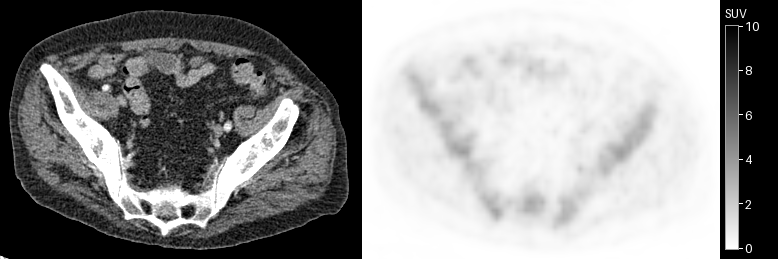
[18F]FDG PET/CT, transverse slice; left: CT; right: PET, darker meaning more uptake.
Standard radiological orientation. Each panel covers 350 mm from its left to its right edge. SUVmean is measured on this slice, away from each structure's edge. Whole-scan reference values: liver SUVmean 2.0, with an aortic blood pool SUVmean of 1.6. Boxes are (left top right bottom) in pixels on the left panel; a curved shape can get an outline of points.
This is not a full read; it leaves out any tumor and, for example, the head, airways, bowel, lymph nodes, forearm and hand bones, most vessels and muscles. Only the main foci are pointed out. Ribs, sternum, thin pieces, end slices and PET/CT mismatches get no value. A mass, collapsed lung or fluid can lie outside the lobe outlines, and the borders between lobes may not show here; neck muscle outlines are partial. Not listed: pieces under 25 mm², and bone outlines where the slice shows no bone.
The slice passes through the pelvis.
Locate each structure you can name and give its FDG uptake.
Outlined structures:
Left iliac artery: (224 122 232 130)
Right iliac artery: (102 85 109 90)
Left iliac vein: (213 125 223 136)
Right iliac vein: (117 95 126 105)
Left gluteus maximus: (211 188 313 231); SUVmean 0.6
Right gluteus maximus: outline 36,162 43,163 62,179 86,186 112,202 120,216 120,224 108,221 54,190 37,176 34,171; SUVmean 0.7
Left gluteus medius: outline 324,122 332,132 332,141 323,178 306,184 253,190 254,183 268,172 303,154; SUVmean 0.7
Right gluteus medius: outline 25,97 32,97 39,121 53,138 87,166 86,175 80,175 63,164 42,161 31,153 20,118 20,103; SUVmean 0.8
Left gluteus minimus: outline 307,109 317,112 320,122 306,144 277,165 264,168 265,163 291,141 298,130 301,115; SUVmean 0.6
Right gluteus minimus: outline 37,82 46,86 55,113 69,129 79,150 60,138 44,118 36,98; SUVmean 0.7
Left iliopsoas: outline 291,88 298,89 298,98 284,99 272,118 255,133 247,136 237,130 234,124 237,108 245,105 261,108; SUVmean 0.8
Right iliopsoas: (68 80 115 119); SUVmean 1.3
Left ilium: outline 284,100 290,100 298,109 286,142 246,181 234,187 217,210 217,180 225,163 242,143 270,122; SUVmean 2.4
Right ilium: outline 42,65 49,65 63,77 79,107 103,126 115,142 120,171 116,195 111,195 104,174 90,161 84,148 60,119 47,77 40,70; SUVmean 2.4
Sacrum: (116 174 216 235); SUVmean 2.6